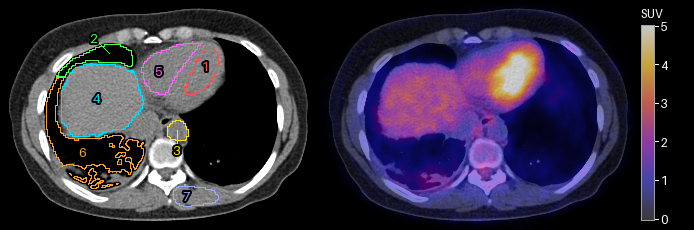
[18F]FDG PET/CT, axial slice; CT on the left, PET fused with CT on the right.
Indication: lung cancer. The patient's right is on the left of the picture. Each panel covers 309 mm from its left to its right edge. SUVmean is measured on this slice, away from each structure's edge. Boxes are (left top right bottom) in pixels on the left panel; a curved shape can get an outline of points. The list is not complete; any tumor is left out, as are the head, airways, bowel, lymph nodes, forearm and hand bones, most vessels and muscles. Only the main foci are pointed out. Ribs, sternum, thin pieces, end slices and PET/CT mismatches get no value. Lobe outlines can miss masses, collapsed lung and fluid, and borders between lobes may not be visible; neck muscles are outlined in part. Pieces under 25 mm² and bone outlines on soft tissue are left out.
Lower chest and upper abdomen.
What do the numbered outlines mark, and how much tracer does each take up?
1: left ventricle, mean SUV 4.8, well above the liver
2: middle lobe of the right lung
3: aorta, mean SUV 1.1, below the liver
4: liver, mean SUV 2.4
5: right ventricle, mean SUV 2.2, similar to the liver
6: lower lobe of the right lung, mean SUV 0.9, well below the liver
7: left paraspinal muscles, mean SUV 0.7
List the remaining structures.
Lower lobe of the left lung: (183 66 275 185); mean SUV 0.5, well below the liver
Upper lobe of the left lung: (219 40 260 77)
Heart muscle: outline 203,43 217,44 222,49 225,55 222,77 205,99 189,108 178,108 170,102 167,93 184,64; mean SUV 3.5, above the liver
IVC: (129 110 157 139); mean SUV 1.4, below the liver
Right paraspinal muscles: (119 186 163 206); mean SUV 0.7
Sternum: (147 37 158 41)
Vertebrae (parts of two levels): (152 161 177 166) and (149 170 158 179) and (175 170 183 177) and (149 177 185 193)
Right ribs: (53 53 71 72) and (38 92 46 112) and (39 132 49 160) and (134 168 147 184) and (66 181 108 202)
Left ribs: (243 41 260 56) and (269 70 279 88) and (278 106 282 131) and (235 153 274 193)